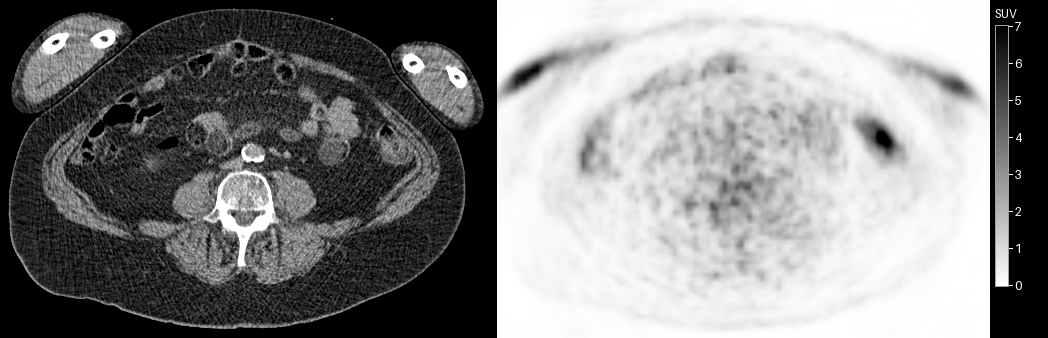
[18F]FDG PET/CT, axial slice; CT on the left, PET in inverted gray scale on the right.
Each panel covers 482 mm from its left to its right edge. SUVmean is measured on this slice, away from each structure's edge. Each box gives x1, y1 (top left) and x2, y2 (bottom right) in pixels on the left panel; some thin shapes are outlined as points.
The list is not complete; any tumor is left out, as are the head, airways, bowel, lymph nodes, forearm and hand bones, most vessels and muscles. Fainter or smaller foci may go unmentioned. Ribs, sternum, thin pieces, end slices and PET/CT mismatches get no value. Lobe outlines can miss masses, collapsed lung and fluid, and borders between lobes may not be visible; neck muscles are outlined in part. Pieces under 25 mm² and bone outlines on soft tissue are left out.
Abdomen.
On this slice:
- Aorta: x1=244 y1=145 x2=263 y2=159
- Inferior vena cava: x1=222 y1=157 x2=243 y2=167
- Left deep back muscles: x1=250 y1=230 x2=323 y2=281; SUVmean 1.1
- Right deep back muscles: x1=170 y1=230 x2=235 y2=281; SUVmean 1.1
- Left psoas: x1=275 y1=173 x2=312 y2=216; SUVmean 1.5
- Right psoas: x1=175 y1=174 x2=211 y2=215; SUVmean 2.0
- Vertebra: x1=205 y1=171 x2=277 y2=266; SUVmean 3.0
There is a focus of increased uptake in or next to an elbow, forearm or hand (peak above SUV 7, the top of the scale), at x1=12 y1=57 x2=58 y2=88. A focus of increased uptake lies in or next to an elbow, forearm or hand, at x1=447 y1=79 x2=468 y2=92; peak SUV 5.2 in this picture.
There is also increased uptake at x1=370 y1=122 x2=398 y2=154 and x1=85 y1=152 x2=87 y2=166 (highest among them: peak above SUV 7, the top of the scale), outside the named organs.